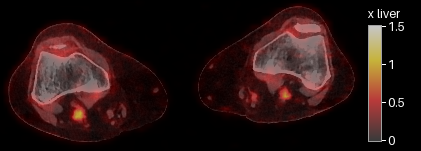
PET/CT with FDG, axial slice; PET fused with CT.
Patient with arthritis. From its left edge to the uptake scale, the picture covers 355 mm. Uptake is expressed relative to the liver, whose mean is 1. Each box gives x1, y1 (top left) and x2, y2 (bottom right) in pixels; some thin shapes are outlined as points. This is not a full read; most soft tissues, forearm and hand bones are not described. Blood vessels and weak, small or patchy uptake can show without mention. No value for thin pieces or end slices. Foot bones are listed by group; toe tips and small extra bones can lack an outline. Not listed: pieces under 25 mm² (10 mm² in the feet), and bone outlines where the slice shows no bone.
Knee region.
The left femur is at x1=254 y1=31 x2=329 y2=90, mean uptake 0.1 times the liver's. Right femur, x1=32 y1=50 x2=108 y2=104, mean uptake 0.1 times the liver's. Left patella at x1=294 y1=21 x2=320 y2=32. Right patella: x1=46 y1=41 x2=67 y2=47.